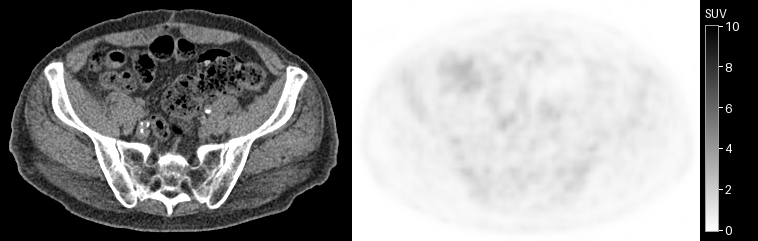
18F-FDG PET/CT, axial slice; left: CT; right: PET, darker meaning more uptake.
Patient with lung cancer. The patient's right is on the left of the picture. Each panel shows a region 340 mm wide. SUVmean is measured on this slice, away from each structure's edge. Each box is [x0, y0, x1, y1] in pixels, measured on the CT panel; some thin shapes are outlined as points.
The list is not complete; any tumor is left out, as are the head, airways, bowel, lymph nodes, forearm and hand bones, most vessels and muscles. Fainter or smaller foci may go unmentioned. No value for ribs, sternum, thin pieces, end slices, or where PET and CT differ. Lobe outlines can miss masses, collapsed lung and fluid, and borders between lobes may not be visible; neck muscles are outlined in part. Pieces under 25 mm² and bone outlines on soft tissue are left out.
Pelvic level.
Left iliac artery at [205, 106, 210, 112]. Right iliac artery at [135, 96, 144, 106]. Left iliac vein at [201, 118, 217, 134]. Right iliac vein at [135, 106, 144, 119]. The left paraspinal muscles are at [178, 203, 197, 214]. Right paraspinal muscles, [140, 198, 164, 214], mean SUV 0.6. Left gluteus maximus, [232, 166, 307, 208], mean SUV 0.4. Right gluteus maximus outline 40,160 60,167 80,180 104,187 110,193 113,206 100,208 55,185 38,169: mean SUV 0.4. Left gluteus medius [246, 96, 319, 172]: mean SUV 0.7. Right gluteus medius, [28, 109, 97, 174], mean SUV 0.6. The left gluteus minimus is at [271, 126, 282, 134]. Right gluteus minimus: outline 41,84 47,86 51,106 60,119 79,134 61,128 49,119 41,102. Left iliopsoas muscle [211, 76, 287, 135]: mean SUV 0.8. Right iliopsoas muscle, [66, 80, 136, 135], mean SUV 0.8. Left iliac bone outline 289,66 297,67 307,75 297,90 293,111 282,125 258,135 250,144 244,166 224,202 211,208 206,198 217,180 218,170 225,163 226,144 247,135 274,112 288,86 286,69: mean SUV 1.2. Right iliac bone outline 52,63 62,64 63,86 74,112 101,135 116,140 117,157 134,190 133,206 123,205 115,196 98,162 94,141 85,132 64,122 55,111 51,84 44,72: mean SUV 1.3. The sacrum is at [117, 141, 225, 214], mean SUV 1.1.